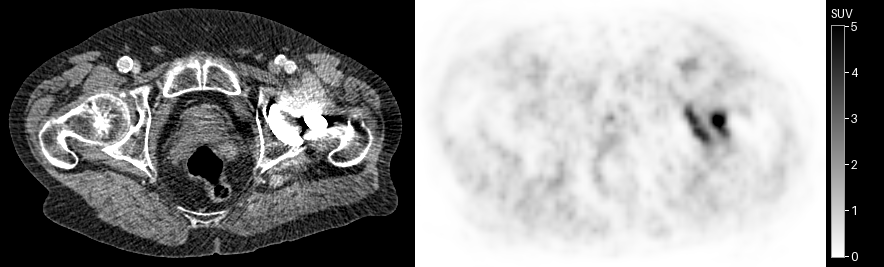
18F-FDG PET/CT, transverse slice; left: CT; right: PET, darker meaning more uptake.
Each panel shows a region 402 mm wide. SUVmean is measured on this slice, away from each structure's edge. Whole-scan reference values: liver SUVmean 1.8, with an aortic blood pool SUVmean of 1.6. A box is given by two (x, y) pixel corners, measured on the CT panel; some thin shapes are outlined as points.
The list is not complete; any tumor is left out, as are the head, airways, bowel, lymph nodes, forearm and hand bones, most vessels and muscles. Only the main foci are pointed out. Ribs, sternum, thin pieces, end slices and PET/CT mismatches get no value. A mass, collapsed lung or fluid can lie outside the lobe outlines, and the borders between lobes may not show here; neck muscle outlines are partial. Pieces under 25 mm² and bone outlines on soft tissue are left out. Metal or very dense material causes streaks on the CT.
Pelvis.
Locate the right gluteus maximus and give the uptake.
At (60, 174)-(181, 242); mean SUV 0.8.
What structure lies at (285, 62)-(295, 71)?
Left femoral artery.
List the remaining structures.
Right femur: (38, 93)-(130, 168); mean SUV 0.5
Coccyx or lowest sacrum: (183, 209)-(224, 222)
Right acetabulum, superior pubic ramus and ischium: (103, 86)-(153, 176); mean SUV 0.5
Right femoral artery: (117, 57)-(132, 71)
Left femoral vein: (269, 63)-(278, 71)
Left iliopsoas muscle: (302, 74)-(321, 96); mean SUV 0.9
Left pelvic bone: (254, 91)-(302, 173); mean SUV 1.0
Left pubis: (203, 60)-(239, 94); mean SUV 0.8
Right iliopsoas muscle: (86, 66)-(118, 87); mean SUV 0.8
Left gluteus maximus: (229, 172)-(373, 231); mean SUV 0.6
Right femoral vein: (133, 63)-(139, 71)
Right pubis: (160, 60)-(199, 96); mean SUV 0.7
Left femur: outline (289, 107) (320, 113) (331, 123) (349, 122) (360, 141) (371, 141) (367, 153) (357, 163) (347, 166) (334, 164) (329, 153) (336, 143) (309, 132) (311, 129) (304, 117) (292, 115); mean SUV 0.3 away from the focus
A focus of increased uptake lies at the edge of the left femur, at (297, 114)-(309, 129); peak above the display maximum of SUV 5.